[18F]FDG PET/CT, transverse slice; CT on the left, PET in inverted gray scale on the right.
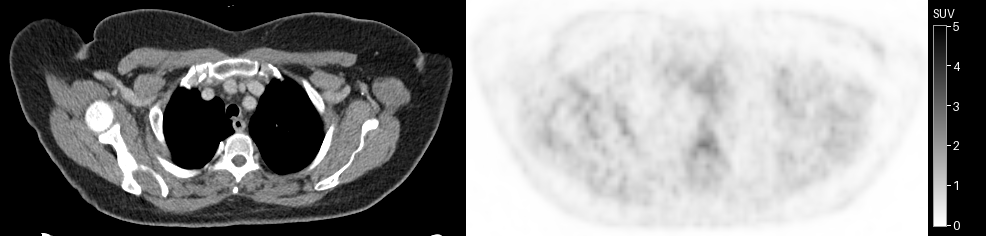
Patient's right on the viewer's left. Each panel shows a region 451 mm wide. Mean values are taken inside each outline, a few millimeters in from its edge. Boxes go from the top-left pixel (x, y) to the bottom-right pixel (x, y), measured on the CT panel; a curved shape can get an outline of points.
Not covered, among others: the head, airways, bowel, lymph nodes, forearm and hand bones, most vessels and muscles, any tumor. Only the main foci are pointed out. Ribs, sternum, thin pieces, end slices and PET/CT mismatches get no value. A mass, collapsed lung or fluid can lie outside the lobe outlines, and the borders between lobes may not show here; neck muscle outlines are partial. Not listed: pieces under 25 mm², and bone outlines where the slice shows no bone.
The slice passes through the chest.
| Structure | Location | Uptake |
|---|---|---|
| upper lobe of the left lung | (249, 80) to (322, 173) | mean SUV 0.5 |
| upper lobe of the right lung | (164, 88) to (233, 168) | mean SUV 0.5 |
| left paraspinal muscles | (241, 172) to (269, 193) | mean SUV 0.8 |
| right paraspinal muscles | (204, 171) to (233, 191) | mean SUV 0.9 |
| right humerus | (85, 100) to (114, 134) | mean SUV 0.6 |
| left scapula | outline (371, 118) (376, 119) (376, 127) (364, 135) (361, 148) (354, 154) (338, 181) (332, 186) (317, 188) (320, 181) (349, 161) (359, 146) (363, 123) | mean SUV 0.9 |
| right scapula | outline (114, 124) (119, 126) (119, 132) (136, 162) (160, 175) (167, 188) (165, 195) (149, 171) (136, 170) (134, 173) (139, 193) (123, 187) (117, 151) (98, 137) | mean SUV 0.9 |
| sternum | (208, 59) to (257, 78) | - |
| vertebra | (210, 136) to (260, 179) | mean SUV 1.8 |
| right ribs | (181, 68) to (194, 88) and (150, 106) to (163, 142) and (217, 144) to (222, 154) and (158, 158) to (197, 176) | - |
| left ribs | (270, 66) to (280, 77) and (304, 83) to (323, 113) and (310, 128) to (331, 168) | - |